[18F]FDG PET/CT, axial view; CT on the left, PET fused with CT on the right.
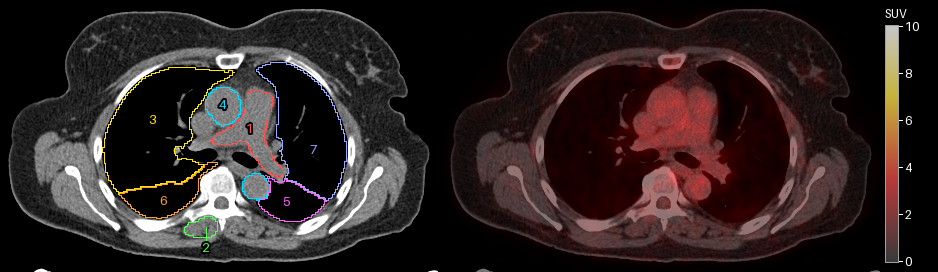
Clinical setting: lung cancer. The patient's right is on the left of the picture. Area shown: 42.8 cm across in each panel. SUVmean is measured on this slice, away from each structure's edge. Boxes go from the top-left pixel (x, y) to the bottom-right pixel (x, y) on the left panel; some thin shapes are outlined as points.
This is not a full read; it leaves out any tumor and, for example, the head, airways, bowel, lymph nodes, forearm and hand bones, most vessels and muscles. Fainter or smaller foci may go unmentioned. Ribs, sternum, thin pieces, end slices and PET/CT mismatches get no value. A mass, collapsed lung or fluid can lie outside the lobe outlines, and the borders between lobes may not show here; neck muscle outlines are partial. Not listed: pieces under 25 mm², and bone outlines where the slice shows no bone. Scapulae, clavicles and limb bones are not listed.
The slice passes through the chest.
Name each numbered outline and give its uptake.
1: pulmonary artery, mean SUV 2.5
2: right paraspinal muscles, mean SUV 0.9
3: upper lobe of the right lung, mean SUV 0.7
4: aorta, mean SUV 2.7
5: lower lobe of the left lung, mean SUV 1.1
6: lower lobe of the right lung, mean SUV 0.9
7: upper lobe of the left lung, mean SUV 0.7
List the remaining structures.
Left paraspinal muscles: (227, 218) to (260, 237); mean SUV 0.9
Sternum: (217, 54) to (242, 69)
Vertebrae (parts of two levels): (190, 167) to (251, 220) and (219, 219) to (224, 228); mean SUV 1.7
Right ribs: (115, 65) to (157, 104) and (95, 138) to (101, 163) and (101, 181) to (117, 208) and outline (201, 187) (206, 193) (206, 200) (174, 225) (160, 229) (144, 229) (136, 223) (177, 219) (199, 198)
Left ribs: (287, 56) to (332, 97) and (347, 138) to (354, 166) and (336, 179) to (349, 204) and (237, 193) to (246, 205) and (296, 216) to (326, 234)